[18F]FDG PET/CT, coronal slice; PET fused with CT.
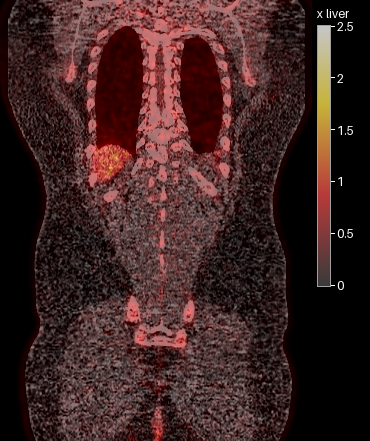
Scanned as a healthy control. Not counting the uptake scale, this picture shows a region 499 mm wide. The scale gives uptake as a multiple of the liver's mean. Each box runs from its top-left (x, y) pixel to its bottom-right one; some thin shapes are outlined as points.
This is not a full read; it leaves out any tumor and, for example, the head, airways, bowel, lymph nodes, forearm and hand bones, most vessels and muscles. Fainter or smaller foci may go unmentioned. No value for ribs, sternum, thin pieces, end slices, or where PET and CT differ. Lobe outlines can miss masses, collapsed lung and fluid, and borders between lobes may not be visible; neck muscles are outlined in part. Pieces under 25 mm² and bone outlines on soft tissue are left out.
The plane lies in the back part of the trunk.
Liver, (93, 148) to (126, 182), mean uptake on this slice 1.1 times the whole liver's mean. Left lower lobe (180, 45) to (223, 151): mean uptake 0.4 times the liver's. The right lower lobe is at (94, 54) to (141, 156), mean uptake 0.4 times the liver's. Left upper lobe at (184, 38) to (210, 52). Right upper lobe (99, 28) to (140, 63): mean uptake 0.3 times the liver's. The left deep back muscles are at (164, 152) to (213, 329) and (164, 0) to (182, 28), mean uptake 0.2 times the liver's. The right deep back muscles are at (113, 170) to (159, 327) and (138, 0) to (156, 28), mean uptake 0.2 times the liver's. Left gluteus maximus, (172, 308) to (243, 440), mean uptake 0.2 times the liver's. Right gluteus maximus, (65, 299) to (140, 440), mean uptake 0.2 times the liver's. Left ilium (183, 300) to (193, 320): mean uptake 0.8 times the liver's. Right ilium, (127, 296) to (139, 320), mean uptake 0.7 times the liver's. Sacrum and coccyx, (135, 321) to (184, 346) and (155, 381) to (158, 384), mean uptake 0.7 times the liver's. Left scapula, outline (233, 0) (240, 0) (232, 10) (232, 15) (242, 34) (245, 63) (249, 77) (254, 81) (252, 85) (247, 84) (244, 77) (243, 44) (236, 26) (224, 12) (205, 9) (210, 6) (228, 6), mean uptake 0.5 times the liver's. Right scapula at outline (80, 0) (114, 0) (90, 3) (82, 12) (72, 50) (73, 77) (72, 80) (66, 81) (72, 56) (72, 48) (70, 47) (73, 46) (77, 22) (83, 6). Vertebrae (parts of 15 levels), (158, 7) to (162, 15) and (138, 13) to (142, 17) and (155, 19) to (165, 30) and (143, 28) to (178, 44) and (146, 45) to (156, 58) and (163, 45) to (176, 59) and (147, 57) to (154, 68) and (163, 57) to (174, 72) and (164, 70) to (172, 90) and (148, 72) to (154, 84) and (164, 86) to (173, 109) and (148, 88) to (156, 107) and (145, 107) to (176, 125) and (143, 127) to (168, 143) and (169, 127) to (179, 137) and (145, 142) to (166, 162) and (171, 144) to (180, 150) and (146, 160) to (152, 166) and (172, 161) to (177, 166) and (158, 167) to (166, 181) and (173, 177) to (176, 182) and (149, 179) to (153, 185) and (160, 188) to (165, 198) and (160, 208) to (164, 220) and (159, 231) to (163, 247) and (160, 255) to (162, 264), mean uptake 0.6 times the liver's. Right ribs: (135, 28) to (141, 33) and (97, 29) to (107, 39) and (141, 42) to (145, 47) and (91, 47) to (99, 56) and (143, 57) to (146, 63) and (88, 63) to (95, 72) and (143, 73) to (147, 81) and (88, 81) to (95, 91) and (142, 89) to (148, 97) and (87, 100) to (93, 110) and (140, 104) to (146, 113) and (89, 120) to (95, 131) and (138, 120) to (145, 129) and (136, 138) to (143, 147) and (87, 145) to (93, 157) and (131, 158) to (142, 173) and (89, 173) to (95, 185) and (104, 190) to (117, 200). Left ribs: (179, 26) to (212, 36) and (176, 42) to (182, 49) and (213, 44) to (222, 53) and (174, 57) to (180, 63) and (218, 62) to (226, 69) and (173, 72) to (179, 81) and (221, 78) to (229, 88) and (173, 86) to (179, 96) and (223, 94) to (229, 106) and (174, 101) to (181, 112) and (223, 114) to (229, 126) and (177, 119) to (187, 131) and (219, 136) to (228, 150) and (179, 139) to (191, 150) and (218, 163) to (228, 176) and outline (188, 167) (201, 174) (215, 188) (215, 192) (210, 194) (200, 187) (189, 172).